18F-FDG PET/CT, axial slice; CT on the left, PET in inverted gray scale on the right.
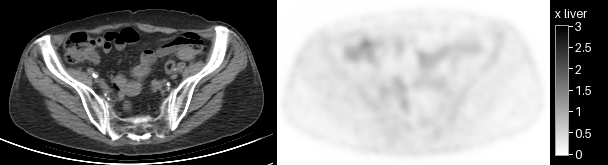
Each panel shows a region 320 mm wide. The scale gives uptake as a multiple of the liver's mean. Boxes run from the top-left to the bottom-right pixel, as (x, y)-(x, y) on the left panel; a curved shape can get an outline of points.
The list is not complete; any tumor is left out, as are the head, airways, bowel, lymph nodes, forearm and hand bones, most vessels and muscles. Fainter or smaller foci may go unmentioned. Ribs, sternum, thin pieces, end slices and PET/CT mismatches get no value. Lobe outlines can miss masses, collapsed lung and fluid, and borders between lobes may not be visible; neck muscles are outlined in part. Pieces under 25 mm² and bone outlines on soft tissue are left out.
Pelvis.
| Structure | Location | Uptake |
|---|---|---|
| left iliac artery | (172, 67)-(177, 71) | - |
| right iliac artery | (92, 72)-(97, 77) | - |
| left iliac vein | (170, 72)-(176, 79) | - |
| right iliac vein | (95, 78)-(100, 83) | - |
| right deep back muscles | (118, 137)-(134, 144) | - |
| left gluteus maximus | outline (218, 94) (223, 99) (215, 113) (191, 130) (174, 135) | mean uptake 0.3 times the liver's |
| right gluteus maximus | outline (46, 101) (56, 104) (101, 132) (110, 142) (94, 139) (57, 121) (47, 111) (44, 105) | mean uptake 0.3 times the liver's |
| left gluteus medius | outline (236, 49) (245, 57) (243, 68) (196, 109) (190, 111) (195, 94) (225, 69) | mean uptake 0.3 times the liver's |
| right gluteus medius | outline (28, 63) (34, 64) (45, 77) (75, 97) (81, 104) (84, 115) (75, 113) (40, 92) (28, 78) | mean uptake 0.3 times the liver's |
| left gluteus minimus | (199, 55)-(228, 85) | - |
| right gluteus minimus | outline (38, 53) (47, 67) (66, 83) (72, 91) (43, 73) (37, 61) | - |
| left iliopsoas | outline (208, 49) (210, 51) (209, 53) (207, 53) (206, 54) (207, 56) (210, 58) (209, 62) (207, 63) (208, 64) (207, 65) (206, 64) (201, 70) (200, 70) (194, 75) (185, 78) (179, 71) (178, 69) (178, 65) (180, 63) (183, 63) (185, 65) (188, 65) (191, 63) (195, 63) (196, 62) (203, 62) (204, 61) (204, 59) (207, 57) (206, 55) (206, 51) | mean uptake 0.3 times the liver's |
| right iliopsoas | (65, 68)-(91, 85) | - |
| left ilium | outline (219, 26) (230, 32) (222, 60) (195, 84) (184, 115) (172, 129) (173, 93) (185, 80) (209, 63) (215, 51) (216, 28) | mean uptake 0.5 times the liver's |
| right ilium | outline (47, 35) (62, 68) (102, 101) (103, 131) (89, 118) (78, 92) (48, 68) (41, 49) (35, 43) | mean uptake 0.5 times the liver's |
| sacrum | (104, 94)-(172, 139) | mean uptake 0.4 times the liver's |